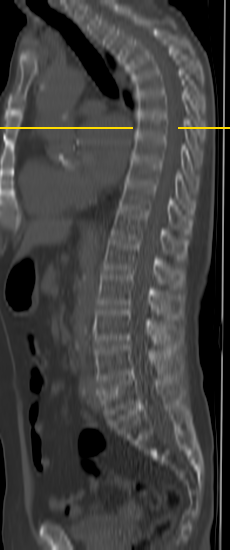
The yellow line on this side view shows where the following axial slice lies.
Level: T8.
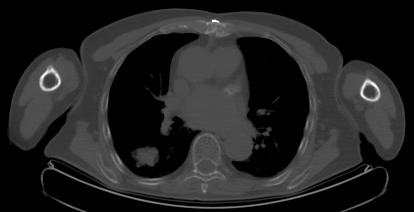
CT, axial slice, bone window.
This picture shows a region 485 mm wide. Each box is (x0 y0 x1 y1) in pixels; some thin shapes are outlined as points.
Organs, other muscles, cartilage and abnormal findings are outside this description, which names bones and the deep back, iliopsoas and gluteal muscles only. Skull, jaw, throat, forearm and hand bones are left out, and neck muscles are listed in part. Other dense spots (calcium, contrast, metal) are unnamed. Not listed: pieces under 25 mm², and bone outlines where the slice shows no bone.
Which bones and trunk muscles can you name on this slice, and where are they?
The part of T7 is at (201 181 207 192). The T8 vertebra is at (177 134 225 182). Left 3rd rib: (267 34 289 51). Left 4th rib: (301 67 310 81). Left 5th rib: (309 96 315 109). Left 6th rib at (306 119 312 132). Left 7th rib at (298 139 307 156). Left 8th rib at (264 170 290 185). The right 3rd rib is at (143 29 162 40). Right 4th rib at (111 58 122 75). The right 5th rib is at (101 92 107 111). The right 6th rib is at (103 125 109 141). Right 7th rib: (111 154 123 172). Right 8th rib at (141 179 163 184). The sternum is at (200 19 227 36). Left humerus: (360 78 380 101). The right humerus is at (39 65 61 91). Left scapula at (288 175 301 188). Right scapula: (99 158 117 182). Left deep back muscles at (209 181 245 193). Right deep back muscles at (170 179 199 192).